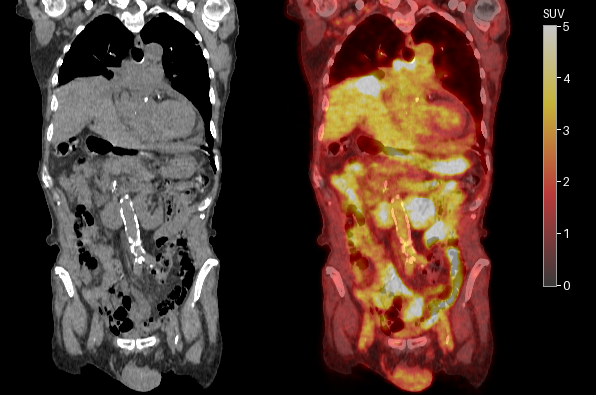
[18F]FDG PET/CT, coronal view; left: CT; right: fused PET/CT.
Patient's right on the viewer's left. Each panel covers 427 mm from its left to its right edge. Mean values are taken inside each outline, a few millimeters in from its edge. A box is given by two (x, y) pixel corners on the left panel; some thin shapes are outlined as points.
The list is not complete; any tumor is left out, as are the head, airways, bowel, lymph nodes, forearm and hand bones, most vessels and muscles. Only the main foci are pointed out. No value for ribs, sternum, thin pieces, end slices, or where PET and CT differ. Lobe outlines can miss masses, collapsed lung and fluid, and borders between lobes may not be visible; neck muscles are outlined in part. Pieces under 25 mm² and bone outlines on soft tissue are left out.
The plane lies in the middle of the trunk.
On this slice:
Urinary bladder: (123, 330)-(138, 338)
Liver: outline (78, 79) (97, 79) (104, 84) (110, 93) (111, 104) (120, 124) (125, 128) (126, 132) (129, 132) (141, 144) (179, 144) (185, 148) (159, 150) (158, 148) (145, 148) (144, 146) (139, 148) (138, 146) (112, 145) (100, 134) (90, 129) (89, 126) (94, 124) (92, 118) (87, 121) (83, 129) (77, 134) (55, 143) (53, 141) (53, 121) (57, 110) (59, 90); SUVmean about 3.5 away from the focus
Left lower lobe: (208, 156)-(215, 171) and (201, 146)-(209, 150)
Left upper lobe: outline (159, 14) (170, 16) (188, 30) (196, 40) (205, 60) (207, 76) (209, 77) (207, 96) (209, 97) (210, 107) (209, 132) (212, 135) (212, 146) (208, 146) (204, 119) (197, 110) (196, 105) (184, 96) (182, 92) (172, 87) (170, 74) (163, 69) (163, 46) (157, 41) (145, 43) (141, 38) (140, 33) (144, 26) (150, 19); SUVmean about 0.7, well below the liver
Right upper lobe: (58, 14)-(132, 83); SUVmean about 0.7, well below the liver
Pancreas: (102, 156)-(154, 178); SUVmean about 2.3, below the liver
Stomach: (157, 151)-(195, 178); SUVmean about 4.5, above the liver
Myocardium: outline (172, 98) (185, 100) (195, 112) (195, 127) (187, 138) (167, 138) (157, 131) (149, 120) (149, 118) (155, 119) (168, 132) (176, 133) (177, 135) (188, 132) (191, 127) (191, 116) (187, 109) (182, 104) (161, 104) (164, 100) (171, 100); SUVmean about 1.6, below the liver
Right atrium: (117, 100)-(144, 134); SUVmean about 3.0, similar to the liver
Left ventricle: (149, 104)-(190, 134); SUVmean about 2.7, below the liver
Right ventricle: (139, 121)-(168, 139); SUVmean about 2.7, below the liver
Aorta: (120, 195)-(137, 248) and (145, 44)-(162, 59) and (134, 97)-(140, 104); SUVmean about 3.0, similar to the liver
Left external iliac or femoral artery: (169, 312)-(181, 348)
Left common iliac artery: (142, 255)-(154, 266); SUVmean about 3.0, similar to the liver
Right external iliac or femoral artery: (87, 314)-(97, 348); SUVmean about 3.0, similar to the liver
Right common iliac artery: (133, 258)-(141, 275)
Left external iliac or femoral vein: (166, 321)-(174, 348); SUVmean about 2.6, below the liver
Right external iliac or femoral vein: (95, 323)-(102, 345)
Inferior vena cava: (119, 230)-(125, 243)
Pulmonary artery: (123, 67)-(161, 87); SUVmean about 3.2, similar to the liver
Left gluteus medius: (208, 295)-(212, 306)
Left gluteus minimus: (201, 281)-(210, 304); SUVmean about 1.3
Right gluteus minimus: (60, 284)-(63, 292)
Left iliopsoas: (180, 281)-(197, 340); SUVmean about 1.3
Right iliopsoas: (71, 295)-(86, 334); SUVmean about 1.2
Left ilium: outline (209, 258) (217, 262) (210, 267) (204, 276) (199, 296) (194, 301) (200, 270); SUVmean about 1.4
Left pubic bone: (136, 337)-(154, 350); SUVmean about 1.4
Right ilium: (55, 267)-(72, 296); SUVmean about 1.5
Right pubic bone near the pubic tubercle: (117, 339)-(133, 350); SUVmean about 1.8
Left clavicle: (177, 0)-(187, 10)
Right clavicle: (85, 0)-(91, 10)
Left humerus: (203, 0)-(228, 20); SUVmean about 0.3
Right humerus: (42, 0)-(65, 17); SUVmean about 1.1
Left scapula: (202, 11)-(218, 31) and (186, 2)-(193, 11); SUVmean about 1.0
Vertebrae (parts of three levels): (108, 0)-(127, 8) and (137, 2)-(145, 8) and (123, 9)-(144, 29) and (131, 30)-(138, 32); SUVmean about 1.9
Right ribs: (118, 14)-(122, 18) and (75, 26)-(83, 34) and (63, 46)-(69, 53) and (56, 60)-(61, 66) and (52, 74)-(56, 85) and (51, 98)-(56, 110) and (47, 125)-(52, 139) and (42, 167)-(48, 182)
Left ribs: (150, 7)-(162, 13) and (168, 12)-(184, 24) and (195, 32)-(201, 41) and (203, 51)-(208, 59) and (208, 68)-(213, 78) and (209, 90)-(213, 103) and (210, 123)-(215, 138) and (215, 156)-(218, 169) and (205, 198)-(209, 204)
A focus of increased uptake lies at the edge of the liver, at (86, 75)-(107, 94); peak over SUV 5, where the scale ends. There is a focus of increased uptake in the chest, near the midline (peak over SUV 5, where the scale ends), at (123, 61)-(143, 69).
Further areas of uptake in the abdomen or pelvis: (137, 198)-(162, 220), (119, 270)-(135, 292), (155, 223)-(172, 238), (177, 249)-(185, 271), (141, 298)-(150, 315) and (109, 212)-(114, 218); brightest of these: peak over SUV 5, where the scale ends.